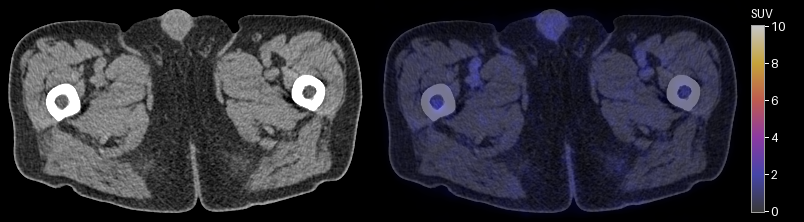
PET/CT with FDG, axial view; CT on the left, PET fused with CT on the right.
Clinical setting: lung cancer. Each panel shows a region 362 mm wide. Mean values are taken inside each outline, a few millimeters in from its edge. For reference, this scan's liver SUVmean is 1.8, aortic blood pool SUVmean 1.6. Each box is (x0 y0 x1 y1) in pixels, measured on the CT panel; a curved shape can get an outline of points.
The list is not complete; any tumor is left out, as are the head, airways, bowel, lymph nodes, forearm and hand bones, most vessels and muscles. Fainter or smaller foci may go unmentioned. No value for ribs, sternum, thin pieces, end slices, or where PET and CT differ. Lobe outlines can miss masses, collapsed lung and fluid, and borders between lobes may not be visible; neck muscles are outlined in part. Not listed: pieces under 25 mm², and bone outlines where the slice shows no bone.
Upper thighs.
| Structure | Location | Uptake |
|---|---|---|
| left gluteus maximus | (254 122 323 186) | mean SUV 0.5 |
| right gluteus maximus | (42 134 143 193) | mean SUV 0.5 |
| left femur | (292 74 324 110) | mean SUV 0.8 |
| right femur | (46 83 79 120) | mean SUV 0.9 |